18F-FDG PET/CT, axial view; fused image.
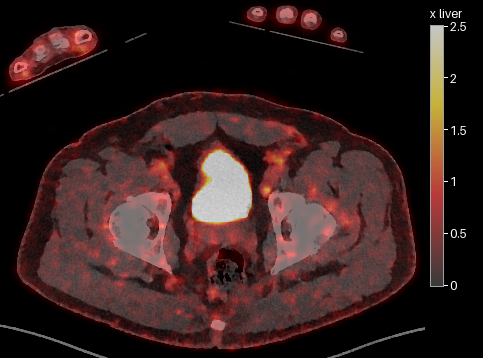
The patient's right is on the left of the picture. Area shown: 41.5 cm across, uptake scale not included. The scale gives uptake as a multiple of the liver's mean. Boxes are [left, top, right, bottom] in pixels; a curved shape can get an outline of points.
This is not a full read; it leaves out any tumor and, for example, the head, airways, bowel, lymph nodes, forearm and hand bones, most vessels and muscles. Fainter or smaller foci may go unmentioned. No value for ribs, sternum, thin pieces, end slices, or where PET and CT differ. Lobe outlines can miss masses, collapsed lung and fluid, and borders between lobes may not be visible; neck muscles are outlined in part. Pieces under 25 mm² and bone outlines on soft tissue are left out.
Pelvic level.
The urinary bladder is at [192, 143, 249, 224], peak over 2.5 x liver, where the scale ends. The left external iliac or femoral artery is at [279, 163, 289, 175]. The right external iliac or femoral artery is at [150, 159, 162, 171]. Left external iliac or femoral vein: [265, 167, 279, 185]. The right external iliac or femoral vein is at [157, 166, 172, 186]. Left gluteus maximus, outline 382,244 389,244 392,257 386,279 375,288 304,319 272,328 246,328 243,322 246,310 263,296 346,269, mean uptake 0.2 times the liver's. The right gluteus maximus is at outline 56,238 61,239 77,263 109,280 125,281 179,296 189,304 195,326 180,331 140,322 49,282 43,266, mean uptake 0.2 times the liver's. Left gluteus medius, [345, 184, 382, 260], mean uptake 0.2 times the liver's. Right gluteus medius [56, 176, 93, 260]: mean uptake 0.2 times the liver's. Left gluteus minimus [331, 181, 355, 254]: mean uptake 0.2 times the liver's. Right gluteus minimus, outline 91,207 96,210 102,234 118,255 108,254 94,240 88,228, mean uptake 0.3 times the liver's. The left iliopsoas is at [293, 150, 332, 194], mean uptake 0.3 times the liver's. The right iliopsoas is at [108, 155, 155, 189], mean uptake 0.2 times the liver's. Left hip bone around the acetabulum, [267, 192, 317, 273], mean uptake 0.4 times the liver's. Right hip bone around the acetabulum [115, 192, 171, 271]: mean uptake 0.4 times the liver's. The coccyx or lowest sacrum is at [212, 320, 225, 330]. The left femur is at [287, 201, 337, 248], mean uptake 0.2 times the liver's. The right femur is at [108, 201, 150, 243], mean uptake 0.1 times the liver's.